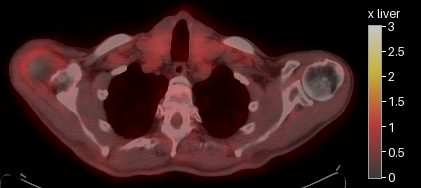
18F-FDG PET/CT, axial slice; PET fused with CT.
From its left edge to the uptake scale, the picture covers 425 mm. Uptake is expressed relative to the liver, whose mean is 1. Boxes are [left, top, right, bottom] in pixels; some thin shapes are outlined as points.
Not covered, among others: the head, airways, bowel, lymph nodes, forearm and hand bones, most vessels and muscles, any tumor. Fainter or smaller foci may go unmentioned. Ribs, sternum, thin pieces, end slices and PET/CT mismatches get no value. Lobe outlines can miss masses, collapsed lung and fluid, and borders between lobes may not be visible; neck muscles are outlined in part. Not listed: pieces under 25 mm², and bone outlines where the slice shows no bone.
Level of the thoracic inlet.
Structures:
- Left upper lobe: [194, 67, 248, 136]; mean uptake 0.2 times the liver's
- Right upper lobe: [106, 64, 167, 136]; mean uptake 0.2 times the liver's
- Left thyroid lobe: [190, 34, 202, 60]; mean uptake 0.8 times the liver's
- Right thyroid lobe: [161, 30, 171, 54]
- Left deep back muscles: [179, 133, 201, 155]; mean uptake 0.4 times the liver's
- Right deep back muscles: [149, 132, 170, 156]; mean uptake 0.4 times the liver's
- Left clavicle: [226, 38, 254, 54]
- Right clavicle: [94, 36, 127, 57]
- Left humerus: [301, 60, 343, 100]; mean uptake 0.1 times the liver's
- Left scapula: outline 290,61 297,62 292,76 301,81 312,103 298,103 269,138 239,155 236,154 237,148 267,131 279,118 282,110 280,75; mean uptake 0.3 times the liver's
- Right scapula: outline 71,62 76,62 80,68 77,106 81,118 98,141 102,145 108,145 106,154 103,154 85,132 72,111 55,96 66,90 70,82 68,79 52,79 52,76 and [27, 52, 46, 72]; mean uptake 0.4 times the liver's
- Vertebrae (parts of four levels): [170, 77, 188, 83] and [163, 85, 193, 110] and outline 166,110 173,111 169,120 172,128 178,129 182,125 182,112 187,112 197,126 179,139 173,155 171,137 162,130 and [146, 139, 155, 148]; mean uptake 0.6 times the liver's
- Right ribs: [112, 64, 126, 75] and [99, 91, 107, 100] and [155, 105, 163, 118] and [100, 121, 110, 131] and [125, 138, 148, 147]
- Left ribs: [234, 74, 247, 85] and [248, 102, 257, 111] and [191, 109, 201, 121] and [240, 123, 253, 133]